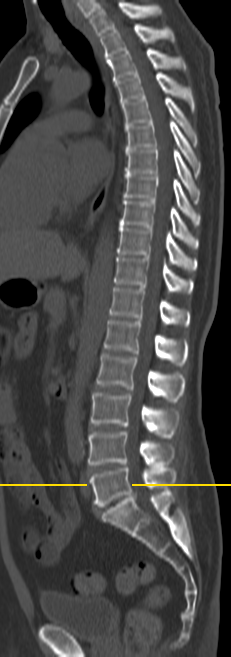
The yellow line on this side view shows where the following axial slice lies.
The line runs through the body of L5.
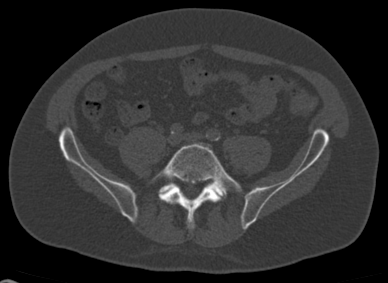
Transverse CT slice, bone window.
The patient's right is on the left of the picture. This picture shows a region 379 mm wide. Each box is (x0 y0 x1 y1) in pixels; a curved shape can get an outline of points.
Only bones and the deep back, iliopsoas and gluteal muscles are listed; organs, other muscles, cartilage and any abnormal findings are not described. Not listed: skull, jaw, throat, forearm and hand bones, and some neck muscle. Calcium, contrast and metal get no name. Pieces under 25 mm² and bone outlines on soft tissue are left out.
L5 vertebra: (152 144 240 191) and outline 173,185 190,201 196,199 206,187 216,193 219,200 206,200 195,208 192,212 194,225 189,228 186,223 189,210 182,204 169,203 161,198. Left ilium at outline 317,127 328,133 328,141 317,160 270,195 256,220 243,229 240,216 246,201 244,196 255,187 276,184 288,178 306,155. The right ilium is at outline 66,125 74,135 80,154 96,172 129,185 134,192 137,207 134,223 121,212 102,184 64,157 58,136. Left deep back muscles at (200 205 239 245). Right deep back muscles: (141 199 185 241). The left gluteus medius is at outline 324,153 328,155 328,163 311,191 271,214 261,214 273,196 296,181. The right gluteus medius is at outline 67,164 74,165 97,182 111,196 114,206 109,208 91,192 81,188 67,172. The left psoas is at (223 136 268 171). Left iliacus: outline 304,141 305,152 293,171 269,183 257,183 258,179 283,169. Right psoas at (120 127 165 172). Right iliacus at (81 149 115 177).